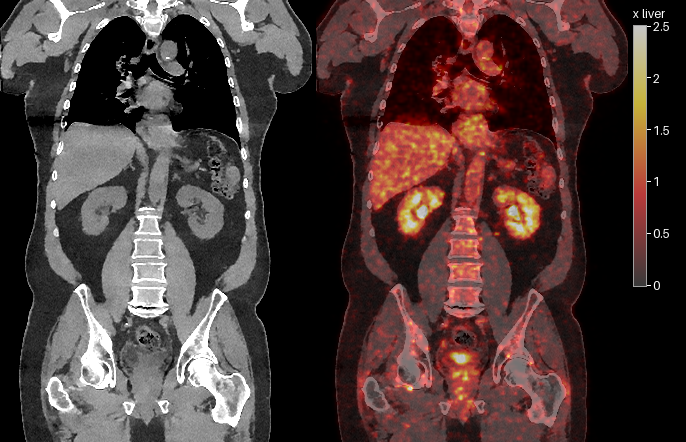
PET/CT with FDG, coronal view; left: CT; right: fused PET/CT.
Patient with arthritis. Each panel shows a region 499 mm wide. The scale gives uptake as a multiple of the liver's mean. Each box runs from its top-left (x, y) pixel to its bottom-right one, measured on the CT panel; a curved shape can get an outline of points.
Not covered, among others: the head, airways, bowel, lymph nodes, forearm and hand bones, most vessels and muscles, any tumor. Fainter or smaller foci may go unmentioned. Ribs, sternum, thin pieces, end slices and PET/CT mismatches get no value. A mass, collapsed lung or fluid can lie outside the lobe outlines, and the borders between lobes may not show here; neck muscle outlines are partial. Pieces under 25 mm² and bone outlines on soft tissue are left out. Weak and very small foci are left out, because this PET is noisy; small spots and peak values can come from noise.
The plane lies in the middle of the trunk.
Outlined structures:
Left adrenal gland: (172, 174) to (179, 179)
Right adrenal gland: (123, 161) to (132, 169)
Left kidney: (175, 184) to (223, 236); mean uptake 1.7 times the liver's
Right kidney: (80, 185) to (126, 234); mean uptake 1.7 times the liver's
Liver: (55, 121) to (140, 208); mean uptake on this slice 1.1 times the whole liver's mean
Left lower lobe: (171, 92) to (239, 143); mean uptake 0.2 times the liver's
Right lower lobe: (66, 101) to (141, 131); mean uptake 0.4 times the liver's
Right middle lobe: (69, 84) to (117, 111); mean uptake 0.2 times the liver's
Left upper lobe: (161, 14) to (234, 108); mean uptake 0.2 times the liver's
Right upper lobe: (77, 16) to (144, 85); mean uptake 0.2 times the liver's
Spleen: (226, 165) to (239, 183) and (210, 136) to (217, 140) and (219, 141) to (223, 148); mean uptake 0.7 times the liver's
Left atrium: (141, 84) to (162, 105); mean uptake 0.7 times the liver's
Aorta: (147, 155) to (167, 203) and (160, 40) to (177, 58); mean uptake 0.8 times the liver's
Left iliac vein: (162, 315) to (168, 322)
Portal and splenic vein: (194, 161) to (198, 166) and (200, 167) to (205, 169)
Pulmonary artery: (167, 62) to (182, 75) and (119, 80) to (130, 89); mean uptake 0.9 times the liver's
Right gluteus maximus: (61, 431) to (67, 441)
Left gluteus medius: (216, 303) to (245, 369); mean uptake 0.3 times the liver's
Right gluteus medius: (48, 295) to (81, 377); mean uptake 0.3 times the liver's
Left gluteus minimus: outline (213, 322) (215, 322) (215, 327) (217, 328) (217, 334) (215, 335) (217, 336) (217, 346) (229, 370) (223, 370) (210, 347) (208, 333); mean uptake 0.2 times the liver's
Right gluteus minimus: outline (83, 320) (87, 323) (89, 330) (88, 342) (79, 357) (76, 369) (65, 374) (80, 340); mean uptake 0.2 times the liver's
Left iliopsoas: (163, 223) to (210, 337); mean uptake 0.2 times the liver's
Right iliopsoas: (89, 225) to (131, 332); mean uptake 0.2 times the liver's
Left ilium and acetabulum: outline (216, 287) (226, 297) (215, 312) (207, 331) (207, 346) (216, 357) (216, 362) (197, 360) (189, 367) (185, 366) (183, 380) (179, 382) (177, 379) (177, 363) (180, 350) (186, 338) (206, 315) (210, 307) (213, 290); mean uptake 0.5 times the liver's
Left inferior pubic (ischiopubic) ramus: (158, 398) to (167, 412); mean uptake 0.3 times the liver's
Right ilium and acetabulum: outline (81, 282) (85, 285) (87, 302) (92, 315) (104, 328) (111, 340) (111, 356) (115, 375) (113, 386) (108, 384) (100, 387) (96, 386) (103, 377) (102, 372) (95, 365) (83, 364) (80, 360) (80, 357) (87, 349) (90, 337) (89, 322) (80, 298) (74, 291); mean uptake 0.5 times the liver's
Right inferior pubic (ischiopubic) ramus: (122, 401) to (132, 412)
Sacrum: (129, 307) to (165, 316); mean uptake 0.7 times the liver's
Left femur: (188, 358) to (249, 426); mean uptake 0.2 times the liver's
Right femur: (47, 376) to (72, 412) and (79, 361) to (103, 385); mean uptake 0.1 times the liver's
Left scapula: outline (213, 0) (247, 0) (243, 14) (246, 20) (251, 21) (251, 28) (243, 30) (239, 12) (232, 4); mean uptake 0.5 times the liver's
Right scapula: outline (51, 0) (61, 0) (62, 4) (69, 10) (75, 10) (77, 7) (83, 7) (84, 9) (87, 7) (86, 10) (73, 11) (66, 17) (62, 22) (60, 38) (57, 41) (49, 39) (48, 35) (49, 31) (56, 31) (61, 23) (61, 14) and (89, 5) to (98, 8); mean uptake 0.4 times the liver's
Vertebrae (parts of 7 levels): (126, 0) to (176, 15) and (143, 19) to (162, 33) and (140, 207) to (153, 209) and (135, 215) to (160, 232) and (132, 238) to (164, 256) and (132, 262) to (165, 281) and (129, 286) to (165, 306); mean uptake 0.9 times the liver's
Right ribs: (136, 16) to (142, 23) and (96, 19) to (107, 28) and (82, 44) to (88, 51) and (74, 64) to (79, 71) and (69, 81) to (75, 90) and (63, 100) to (69, 108) and (61, 116) to (65, 128) and (57, 142) to (62, 153) and (52, 171) to (56, 179) and (51, 201) to (54, 208) and (53, 228) to (58, 235)
Left ribs: (163, 14) to (166, 20) and (200, 17) to (208, 24) and (216, 37) to (223, 46) and (224, 57) to (229, 66) and (228, 77) to (232, 86) and (233, 96) to (238, 105) and (236, 117) to (241, 131) and (241, 149) to (246, 159) and (244, 179) to (246, 186) and (244, 211) to (248, 218)
On PET there is increased uptake at (191, 206) to (201, 215), (192, 222) to (207, 232) and (207, 206) to (216, 230), in or next to the left kidney (highest among them: peak above 2.5 times the liver's mean, the top of the scale). On PET there is increased uptake at (88, 215) to (100, 227), (95, 194) to (104, 204) and (101, 205) to (111, 218), in or next to the right kidney (brightest of these: peak above 2.5 times the liver's mean, the top of the scale).
There is increased uptake at (136, 353) to (149, 362) (peak above 2.5 times the liver's mean, the top of the scale).